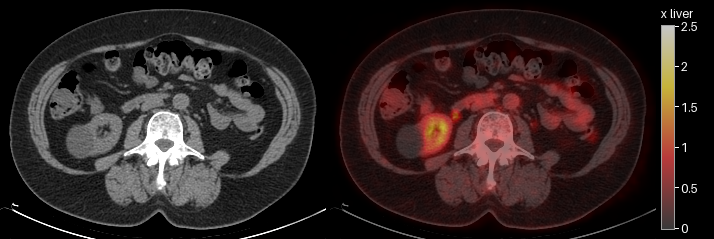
18F-FDG PET/CT, axial view; CT on the left, PET fused with CT on the right.
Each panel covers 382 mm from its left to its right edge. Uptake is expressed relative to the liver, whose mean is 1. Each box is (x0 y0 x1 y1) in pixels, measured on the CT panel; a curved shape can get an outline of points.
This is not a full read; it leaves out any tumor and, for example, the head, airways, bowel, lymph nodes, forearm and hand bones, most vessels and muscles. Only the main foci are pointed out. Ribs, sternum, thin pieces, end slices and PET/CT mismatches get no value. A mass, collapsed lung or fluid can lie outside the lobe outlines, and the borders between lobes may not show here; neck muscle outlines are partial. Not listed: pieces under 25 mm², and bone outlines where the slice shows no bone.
Abdomen.
[{"structure": "right kidney", "location": "(69 114 122 156)"}, {"structure": "aorta", "location": "(173 93 189 109)", "uptake": "about 0.6 x liver"}, {"structure": "IVC", "location": "(141 98 162 110)"}, {"structure": "left paraspinal muscles", "location": "(167 160 217 204)", "uptake": "about 0.2 x liver"}, {"structure": "right paraspinal muscles", "location": "(107 159 154 201)", "uptake": "about 0.3 x liver"}, {"structure": "left psoas muscle", "location": "(186 119 202 149)", "uptake": "about 0.2 x liver"}, {"structure": "right psoas muscle", "location": "(125 119 141 146)", "uptake": "about 0.3 x liver"}, {"structure": "vertebrae (parts of two levels)", "location": "outline 158,112 176,115 181,124 182,141 203,157 187,154 180,159 171,152 164,160 159,179 160,159 157,151 149,156 137,152 125,155 145,140 149,121 and (148 154 157 164) and (170 156 176 164) and (159 178 165 184)", "uptake": "about 0.5 x liver"}]